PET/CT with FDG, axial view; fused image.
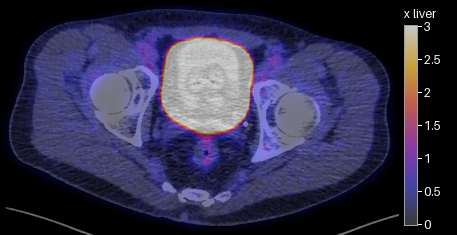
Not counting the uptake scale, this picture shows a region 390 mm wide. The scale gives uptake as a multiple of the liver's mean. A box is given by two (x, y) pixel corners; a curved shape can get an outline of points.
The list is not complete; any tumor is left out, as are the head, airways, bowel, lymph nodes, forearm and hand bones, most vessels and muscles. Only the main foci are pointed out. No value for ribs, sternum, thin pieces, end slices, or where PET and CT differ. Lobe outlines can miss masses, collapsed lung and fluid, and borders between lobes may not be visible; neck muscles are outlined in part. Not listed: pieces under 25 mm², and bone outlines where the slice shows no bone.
Pelvic level.
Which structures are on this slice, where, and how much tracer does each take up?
[{"structure": "bladder", "location": "(178, 41)-(238, 104)", "uptake": "peak above the display maximum of 3 x liver"}, {"structure": "left external iliac or femoral artery", "location": "(271, 55)-(282, 64)"}, {"structure": "right external iliac or femoral artery", "location": "(137, 41)-(147, 50)"}, {"structure": "left external iliac or femoral vein", "location": "(255, 61)-(271, 77)"}, {"structure": "right external iliac or femoral vein", "location": "(143, 45)-(157, 63)"}, {"structure": "left gluteus maximus", "location": "outline (365, 135) (367, 147) (364, 155) (345, 174) (247, 206) (232, 203) (235, 193) (249, 182) (300, 159) (316, 158) (344, 147)", "uptake": "about 0.3 x liver"}, {"structure": "right gluteus maximus", "location": "outline (38, 102) (64, 130) (106, 145) (136, 165) (160, 188) (167, 198) (165, 203) (149, 203) (94, 172) (41, 151) (35, 140)", "uptake": "about 0.3 x liver"}, {"structure": "left gluteus medius", "location": "(323, 91)-(370, 151)", "uptake": "about 0.3 x liver"}, {"structure": "right gluteus medius", "location": "(35, 47)-(86, 135)", "uptake": "about 0.3 x liver"}, {"structure": "left gluteus minimus", "location": "outline (338, 82) (342, 82) (345, 87) (339, 117) (327, 135) (315, 143) (315, 135) (328, 118) (337, 97)", "uptake": "about 0.4 x liver"}, {"structure": "right gluteus minimus", "location": "outline (72, 65) (76, 65) (74, 83) (99, 126) (87, 120) (67, 90) (67, 70)"}, {"structure": "left iliopsoas muscle", "location": "(272, 53)-(317, 83)", "uptake": "about 0.4 x liver"}, {"structure": "right iliopsoas muscle", "location": "(95, 31)-(140, 64)", "uptake": "about 0.4 x liver"}, {"structure": "left pelvic bone around the acetabulum", "location": "(252, 79)-(305, 161)", "uptake": "about 0.5 x liver"}, {"structure": "right pelvic bone around the acetabulum", "location": "(97, 65)-(157, 146)", "uptake": "about 0.3 x liver"}, {"structure": "sacrum", "location": "(179, 188)-(230, 205) and (162, 182)-(175, 192)", "uptake": "about 0.3 x liver"}, {"structure": "left femur", "location": "(274, 91)-(320, 136)", "uptake": "about 0.1 x liver"}, {"structure": "right femur", "location": "(89, 71)-(130, 112)", "uptake": "about 0.1 x liver"}]
Increased uptake in or close to the bladder lies at (161, 38)-(253, 133); peak above the display maximum of 3 x liver. The bladder's area of uptake on PET is larger than its outline on the CT.